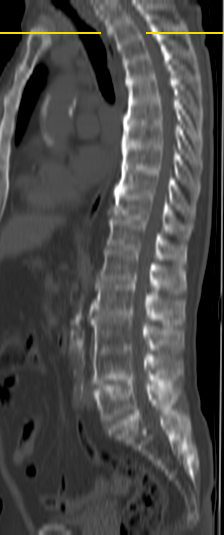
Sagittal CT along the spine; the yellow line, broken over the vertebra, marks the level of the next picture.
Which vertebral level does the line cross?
The line crosses the T3 vertebral body.
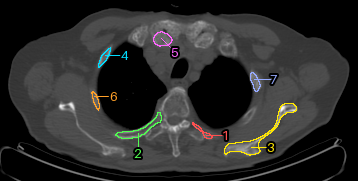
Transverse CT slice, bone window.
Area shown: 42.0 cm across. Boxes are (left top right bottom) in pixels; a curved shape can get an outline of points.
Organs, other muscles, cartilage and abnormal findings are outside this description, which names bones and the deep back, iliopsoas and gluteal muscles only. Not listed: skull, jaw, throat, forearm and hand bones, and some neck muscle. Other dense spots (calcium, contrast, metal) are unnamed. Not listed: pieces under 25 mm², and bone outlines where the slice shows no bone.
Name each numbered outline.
1: left rib 4
2: right rib 4
3: left scapula
4: right rib 2
5: right clavicle
6: right rib 3
7: left rib 2
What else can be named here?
Part of T2: (173 88 183 91)
T3: (161 91 188 116) and outline 188,125 178,135 177,148 179,154 175,156 172,153 173,148 168,129
Part of T4: (146 118 169 139) and (190 131 202 140) and (178 120 188 127)
Left rib 1: (219 43 236 57)
Left rib 3: (242 108 254 124)
Sternum: (158 20 182 37) and (186 21 205 39)
Left clavicle: (192 33 212 47)
Right scapula: outline 70,101 74,103 78,123 85,131 104,143 122,146 124,154 120,152 104,154 100,146 78,127 74,114 69,110 60,109 61,102
Left paraspinal muscles: (179 134 199 151)
Right paraspinal muscles: (148 134 169 152)